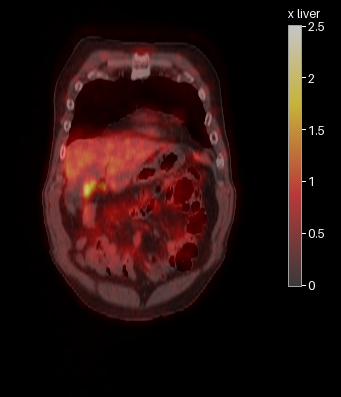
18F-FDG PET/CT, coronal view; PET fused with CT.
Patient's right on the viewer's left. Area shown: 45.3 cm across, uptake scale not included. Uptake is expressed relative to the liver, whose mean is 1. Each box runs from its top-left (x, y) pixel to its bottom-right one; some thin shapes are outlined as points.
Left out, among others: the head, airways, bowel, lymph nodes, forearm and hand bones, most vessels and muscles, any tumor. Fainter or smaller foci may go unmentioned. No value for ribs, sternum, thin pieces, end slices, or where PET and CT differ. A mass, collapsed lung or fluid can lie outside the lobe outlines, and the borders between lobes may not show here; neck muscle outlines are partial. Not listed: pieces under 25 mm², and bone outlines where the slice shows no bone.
The plane lies in the front part of the trunk.
Gallbladder: (76, 200) to (78, 205). Liver, (65, 138) to (164, 208), mean uptake on this slice 0.9 times the whole liver's mean outside the focus. The right middle lobe is at (69, 100) to (135, 140), mean uptake 0.2 times the liver's. Left upper lobe (139, 78) to (209, 146): mean uptake 0.1 times the liver's. Right upper lobe (76, 81) to (139, 102): mean uptake 0.2 times the liver's. Stomach (132, 147) to (184, 183): mean uptake 0.4 times the liver's. Right ventricle at (143, 119) to (162, 137). Sternum: (131, 56) to (150, 77). Right ribs: (88, 72) to (101, 77) and (76, 84) to (81, 90) and (67, 100) to (73, 108) and (64, 122) to (69, 130) and (60, 144) to (64, 158). Left ribs at (184, 75) to (192, 80) and (199, 91) to (204, 99) and (205, 113) to (210, 124) and (210, 134) to (217, 143) and (216, 153) to (223, 165).
A focus of increased uptake lies in the liver, at (86, 188) to (88, 193); peak uptake 2.2 times the liver's mean.